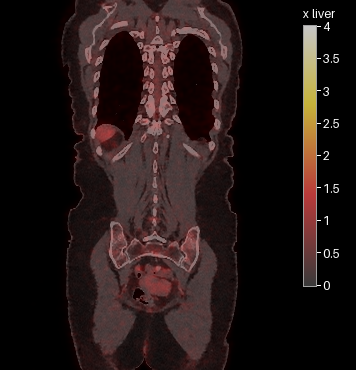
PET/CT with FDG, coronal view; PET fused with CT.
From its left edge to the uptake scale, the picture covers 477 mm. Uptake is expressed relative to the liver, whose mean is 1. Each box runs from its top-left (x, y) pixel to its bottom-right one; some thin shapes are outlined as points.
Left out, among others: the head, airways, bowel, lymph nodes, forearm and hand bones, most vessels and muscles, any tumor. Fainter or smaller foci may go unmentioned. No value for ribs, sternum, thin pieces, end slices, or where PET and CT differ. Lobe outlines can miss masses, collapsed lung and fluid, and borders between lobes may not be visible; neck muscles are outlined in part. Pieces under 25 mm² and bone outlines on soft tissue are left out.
The plane lies in the back part of the trunk.
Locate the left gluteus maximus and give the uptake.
At (167, 244) to (215, 355); about 0.2 x liver.
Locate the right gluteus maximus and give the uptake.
At (90, 232) to (130, 349); about 0.2 x liver.
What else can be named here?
Left paraspinal muscles: (158, 127) to (194, 236) and (159, 15) to (174, 41); about 0.2 x liver
Left ribs: outline (182, 27) (190, 27) (191, 29) (205, 31) (208, 35) (208, 39) (200, 34) (192, 33) (191, 31) (180, 33) (177, 30) (181, 29) and (172, 40) to (179, 48) and (209, 47) to (215, 56) and (169, 51) to (174, 60) and (213, 64) to (216, 73) and (167, 66) to (171, 74) and (214, 81) to (217, 90) and (167, 81) to (172, 89) and (169, 96) to (174, 104) and (214, 100) to (218, 109) and (173, 115) to (179, 121) and (215, 120) to (220, 129) and (209, 142) to (214, 150) and (182, 144) to (199, 158)
Left scapula: outline (199, 6) (204, 7) (204, 14) (216, 25) (216, 28) (220, 32) (221, 43) (226, 46) (225, 56) (221, 54) (219, 32) (209, 20) (201, 15)
Right ribs: (110, 21) to (127, 29) and (130, 31) to (139, 36) and (98, 40) to (107, 49) and (137, 41) to (143, 48) and (142, 52) to (146, 61) and (95, 57) to (102, 65) and (144, 66) to (148, 74) and (93, 72) to (99, 81) and (143, 82) to (147, 89) and (93, 87) to (97, 98) and (140, 97) to (145, 103) and (92, 106) to (95, 116) and (135, 115) to (141, 121) and (90, 129) to (93, 139) and (111, 142) to (132, 161) and (96, 147) to (100, 155)
Right scapula: outline (114, 4) (111, 13) (95, 27) (94, 41) (90, 46) (90, 56) (87, 60) (84, 50) (85, 47) (92, 43) (93, 26) (106, 15) (106, 10) (103, 6)
Right paraspinal muscles: (113, 139) to (151, 235) and (137, 12) to (154, 39); about 0.2 x liver
Upper lobe of the right lung: (105, 31) to (129, 51)
Sacrum: (125, 231) to (182, 264); about 0.4 x liver
Liver: (96, 124) to (116, 140); here 1.0 times the whole liver's mean
Left iliac bone: (180, 225) to (199, 270); about 0.5 x liver
Vertebrae (parts of 15 levels): (156, 15) to (157, 20) and (156, 25) to (158, 31) and (170, 29) to (174, 35) and (140, 31) to (143, 36) and (150, 35) to (162, 43) and (144, 44) to (155, 53) and (158, 44) to (172, 54) and (161, 51) to (168, 61) and (148, 52) to (153, 61) and (162, 67) to (167, 76) and (149, 69) to (153, 76) and (161, 81) to (168, 91) and (148, 82) to (153, 91) and (144, 95) to (153, 115) and (159, 95) to (171, 114) and (140, 117) to (162, 133) and (164, 119) to (171, 123) and (140, 134) to (145, 140) and (166, 134) to (169, 136) and (152, 141) to (157, 151) and (153, 160) to (157, 170) and (152, 176) to (157, 186) and (154, 194) to (157, 201) and (153, 209) to (155, 215) and (152, 219) to (155, 224)
Right iliac bone: (109, 220) to (127, 268); about 0.5 x liver
Lower lobe of the right lung: (96, 36) to (143, 136); about 0.2 x liver
Lower lobe of the left lung: (172, 32) to (214, 136); about 0.2 x liver